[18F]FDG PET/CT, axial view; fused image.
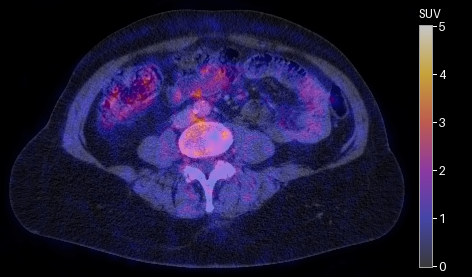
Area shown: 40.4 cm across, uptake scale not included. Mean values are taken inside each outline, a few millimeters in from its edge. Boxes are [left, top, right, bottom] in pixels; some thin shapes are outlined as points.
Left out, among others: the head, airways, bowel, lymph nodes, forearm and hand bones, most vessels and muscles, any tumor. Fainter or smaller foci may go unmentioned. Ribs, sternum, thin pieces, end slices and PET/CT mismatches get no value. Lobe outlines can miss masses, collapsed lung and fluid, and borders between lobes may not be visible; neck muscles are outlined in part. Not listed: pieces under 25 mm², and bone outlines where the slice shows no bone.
Abdominal level.
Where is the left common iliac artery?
At [203, 106, 208, 112].
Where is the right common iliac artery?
At [194, 103, 200, 111].
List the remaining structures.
Inferior vena cava: [174, 109, 194, 126]; SUVmean 1.4
Left psoas: [234, 123, 271, 160]; SUVmean 1.0
Vertebrae (parts of two levels): [179, 122, 231, 157] and [218, 161, 236, 176] and outline 217,166 225,171 226,177 221,177 214,183 211,189 213,207 208,211 204,188 198,179 190,177 187,168 199,170 207,180; SUVmean 2.2
Right psoas: [140, 130, 176, 165]; SUVmean 1.1
Left deep back muscles: [217, 174, 273, 216]; SUVmean 1.0
Right deep back muscles: [137, 178, 202, 216]; SUVmean 0.9